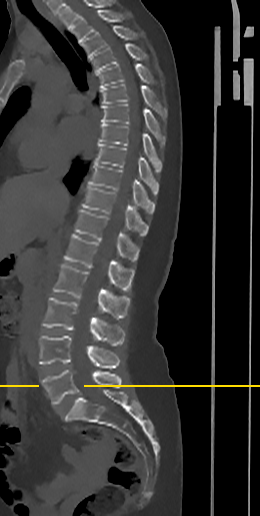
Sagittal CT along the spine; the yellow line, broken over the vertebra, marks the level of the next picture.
The slice is at L5.
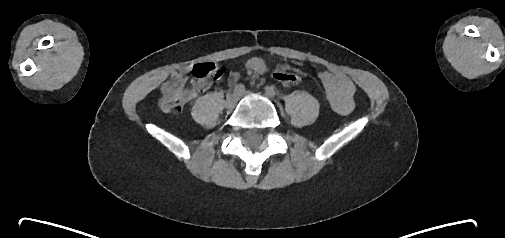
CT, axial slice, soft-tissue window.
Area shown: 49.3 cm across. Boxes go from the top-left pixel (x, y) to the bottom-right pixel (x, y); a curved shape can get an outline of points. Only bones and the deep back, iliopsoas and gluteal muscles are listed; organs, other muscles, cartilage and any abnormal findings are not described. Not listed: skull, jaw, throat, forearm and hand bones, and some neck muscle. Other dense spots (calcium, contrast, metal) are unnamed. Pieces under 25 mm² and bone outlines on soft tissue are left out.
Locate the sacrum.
At (278, 140) to (285, 144).
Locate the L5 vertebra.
At (229, 96) to (277, 128) and outline (234, 140) (239, 142) (246, 154) (253, 157) (254, 165) (258, 164) (263, 152) (268, 150) (269, 142) (276, 143) (284, 149) (284, 153) (263, 158) (259, 173) (248, 173) (244, 159) (236, 154) (225, 153).
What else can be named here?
Right deep back muscles: (191, 146) to (246, 186)
Right psoas: (191, 94) to (224, 125)
Left deep back muscles: (261, 149) to (315, 186)
Right ilium: outline (143, 120) (182, 140) (190, 149) (190, 161) (182, 161) (152, 136) (143, 127)
Left ilium: outline (366, 112) (371, 112) (371, 118) (362, 130) (340, 145) (325, 161) (314, 161) (315, 151) (326, 140)
Left psoas: (285, 92) to (316, 125)